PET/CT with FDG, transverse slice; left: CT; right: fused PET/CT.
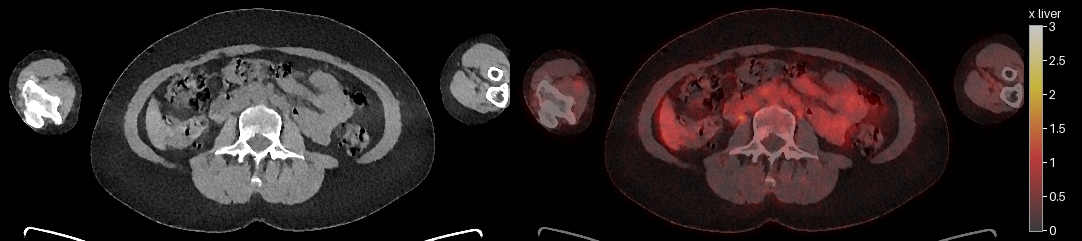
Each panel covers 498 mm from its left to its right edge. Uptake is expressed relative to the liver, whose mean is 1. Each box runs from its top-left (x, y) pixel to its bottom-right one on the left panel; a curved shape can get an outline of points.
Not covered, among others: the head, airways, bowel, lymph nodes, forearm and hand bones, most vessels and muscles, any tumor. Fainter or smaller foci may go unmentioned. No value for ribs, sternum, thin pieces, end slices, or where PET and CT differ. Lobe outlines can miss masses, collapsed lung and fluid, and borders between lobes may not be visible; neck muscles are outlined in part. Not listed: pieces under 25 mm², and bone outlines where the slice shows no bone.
The slice passes through the abdomen.
Liver (145, 100) to (164, 148): here 0.9 times the whole liver's mean. The aorta is at (253, 92) to (264, 101). The left deep back muscles are at (264, 159) to (320, 202), mean uptake 0.3 times the liver's. The right deep back muscles are at (196, 158) to (251, 200), mean uptake 0.2 times the liver's. Left psoas, (282, 116) to (303, 148), mean uptake 0.2 times the liver's. Right psoas, (218, 118) to (234, 143), mean uptake 0.2 times the liver's. Right humerus, (22, 80) to (60, 122), mean uptake 0.1 times the liver's. The vertebra is at (222, 105) to (293, 165), mean uptake 0.6 times the liver's.